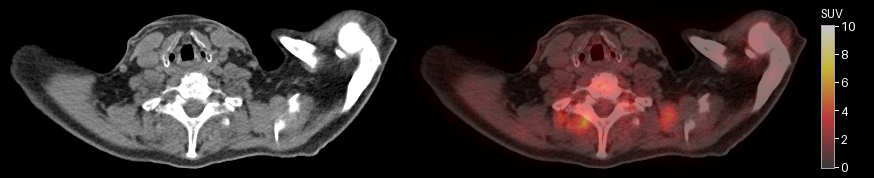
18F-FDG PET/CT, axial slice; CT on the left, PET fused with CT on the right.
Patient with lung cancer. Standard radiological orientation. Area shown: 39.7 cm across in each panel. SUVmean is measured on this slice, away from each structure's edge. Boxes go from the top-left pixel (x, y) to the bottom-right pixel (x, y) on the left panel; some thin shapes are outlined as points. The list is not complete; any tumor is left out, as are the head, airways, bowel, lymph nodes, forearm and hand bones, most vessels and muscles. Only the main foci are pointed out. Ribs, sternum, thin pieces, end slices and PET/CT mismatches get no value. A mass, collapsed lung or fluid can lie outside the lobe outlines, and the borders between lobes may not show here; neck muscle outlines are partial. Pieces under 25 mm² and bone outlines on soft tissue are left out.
Lower neck and top of the chest.
Anatomy and uptake:
Left deep back muscles: (200, 120) to (227, 148); SUVmean about 1.6
Right deep back muscles: (159, 118) to (185, 148); overlapped by the focus
Left clavicle: (278, 35) to (313, 62); SUVmean about 0.8
Left humerus: (337, 20) to (370, 56); SUVmean about 1.4
Left scapula: outline (370, 41) (380, 63) (350, 107) (342, 113) (346, 88) (359, 67) (355, 56) and (273, 97) to (303, 145) and (307, 47) to (325, 70); SUVmean about 1.0
Vertebrae (parts of three levels): (163, 74) to (219, 97) and outline (177, 97) (181, 98) (179, 105) (189, 118) (199, 117) (209, 103) (227, 103) (233, 108) (228, 113) (211, 114) (199, 126) (195, 137) (196, 156) (186, 154) (189, 150) (188, 128) (173, 114) (156, 110) (160, 105) (175, 103) and (223, 118) to (228, 124); SUVmean about 3.3
Right rib: (142, 97) to (163, 110)
Left rib: (225, 96) to (241, 105)
There is a focus of increased uptake at the edge of the right deep back muscles (peak SUV 5.9 in this picture), at (146, 108) to (182, 133). A focus of increased uptake lies in the lower neck, left of the midline, at (250, 107) to (265, 128); peak SUV 4.1 in this picture. Focal uptake in the lower neck, left of the midline, next to the spine, at (209, 94) to (223, 102): peak SUV 3.3 in this picture. At the edge of a vertebra, degenerative change or muscle can take up FDG; infection, inflammation or a tumor can look the same.